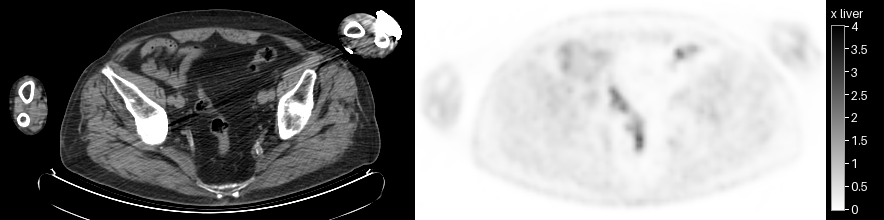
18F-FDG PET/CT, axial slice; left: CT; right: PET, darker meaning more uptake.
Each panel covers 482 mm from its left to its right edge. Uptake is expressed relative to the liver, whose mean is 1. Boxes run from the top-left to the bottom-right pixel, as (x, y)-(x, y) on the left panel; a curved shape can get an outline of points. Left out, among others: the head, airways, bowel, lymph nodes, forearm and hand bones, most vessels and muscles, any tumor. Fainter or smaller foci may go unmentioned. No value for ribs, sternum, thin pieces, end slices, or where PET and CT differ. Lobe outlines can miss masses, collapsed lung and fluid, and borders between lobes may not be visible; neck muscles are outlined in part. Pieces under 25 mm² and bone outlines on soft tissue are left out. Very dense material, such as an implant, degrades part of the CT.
The slice passes through the pelvis.
Anatomy and uptake:
- Left iliac artery: (268, 89)-(274, 99)
- Right iliac artery: (168, 96)-(174, 104)
- Left iliac vein: (258, 91)-(268, 104)
- Right iliac vein: (174, 97)-(184, 108)
- Left gluteus maximus: (258, 125)-(352, 187); about 0.3 x liver
- Right gluteus maximus: (87, 133)-(197, 193); about 0.4 x liver
- Left gluteus medius: (319, 73)-(353, 128); about 0.4 x liver
- Right gluteus medius: (83, 85)-(127, 140); about 0.4 x liver
- Left gluteus minimus: outline (325, 72) (332, 73) (330, 94) (316, 125) (305, 132) (320, 80); about 0.3 x liver
- Right gluteus minimus: outline (99, 78) (105, 79) (112, 87) (132, 118) (136, 135) (108, 103) (98, 85); about 0.4 x liver
- Left iliopsoas muscle: outline (311, 55) (317, 58) (317, 64) (305, 70) (286, 93) (278, 95) (276, 88) (284, 72); about 0.4 x liver
- Right iliopsoas muscle: outline (117, 69) (152, 81) (163, 91) (163, 103) (157, 104) (151, 100) (134, 84) (122, 78) (116, 72); about 0.6 x liver
- Left pelvic bone: (278, 70)-(315, 138); about 0.5 x liver
- Right pelvic bone: outline (105, 67) (131, 83) (163, 110) (167, 127) (162, 140) (150, 143) (143, 139) (124, 99) (102, 72); about 0.6 x liver
- Coccyx or lowest sacrum: outline (251, 179) (237, 191) (237, 196) (227, 193) (218, 197) (215, 192) (199, 185) (201, 183) (218, 187) (241, 184)
- Right femur: (147, 137)-(159, 145)
Further areas of uptake in the abdomen or pelvis: (222, 135)-(226, 145); up to 2.4 x liver.